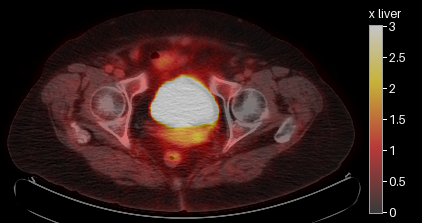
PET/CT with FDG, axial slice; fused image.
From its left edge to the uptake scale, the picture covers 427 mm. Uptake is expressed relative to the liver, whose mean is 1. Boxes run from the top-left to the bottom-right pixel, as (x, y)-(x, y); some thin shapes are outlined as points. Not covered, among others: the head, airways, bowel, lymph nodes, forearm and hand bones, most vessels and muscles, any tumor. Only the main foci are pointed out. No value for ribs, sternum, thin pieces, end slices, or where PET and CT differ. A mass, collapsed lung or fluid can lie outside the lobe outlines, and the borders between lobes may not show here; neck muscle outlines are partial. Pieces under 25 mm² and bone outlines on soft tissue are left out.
Pelvis.
| Structure | Location | Uptake |
|---|---|---|
| urinary bladder | (151, 81)-(213, 122) | peak over 3 x liver, where the scale ends |
| left femoral artery | (244, 69)-(251, 76) | - |
| right femoral artery | (105, 65)-(112, 71) | - |
| left femoral vein | (234, 74)-(243, 82) | - |
| right femoral vein | (113, 69)-(124, 77) | - |
| left gluteus maximus | (195, 145)-(283, 187) | mean uptake 0.4 times the liver's |
| right gluteus maximus | (67, 140)-(157, 187) | mean uptake 0.4 times the liver's |
| right gluteus medius | (50, 95)-(72, 132) | mean uptake 0.4 times the liver's |
| right gluteus minimus | (70, 93)-(76, 113) | - |
| left iliopsoas | (248, 71)-(273, 87) | mean uptake 0.3 times the liver's |
| right iliopsoas | (85, 68)-(110, 82) | mean uptake 0.4 times the liver's |
| left hip bone around the acetabulum | outline (213, 77) (240, 85) (241, 91) (231, 101) (233, 110) (244, 121) (258, 122) (252, 132) (236, 141) (226, 151) (224, 148) (230, 137) (229, 124) (222, 99) (211, 90) | mean uptake 0.5 times the liver's |
| right hip bone around the acetabulum | outline (142, 73) (145, 75) (146, 88) (131, 100) (126, 130) (129, 145) (126, 147) (101, 123) (113, 120) (123, 105) (123, 97) (115, 84) | mean uptake 0.6 times the liver's |
| left femur | (231, 88)-(269, 125) and (276, 118)-(294, 142) | mean uptake 0.1 times the liver's |
| right femur | (90, 86)-(125, 123) and (72, 123)-(86, 142) | mean uptake 0.3 times the liver's |
There is also increased uptake at (194, 134)-(199, 139) (peak uptake 2.1 times the liver's mean).